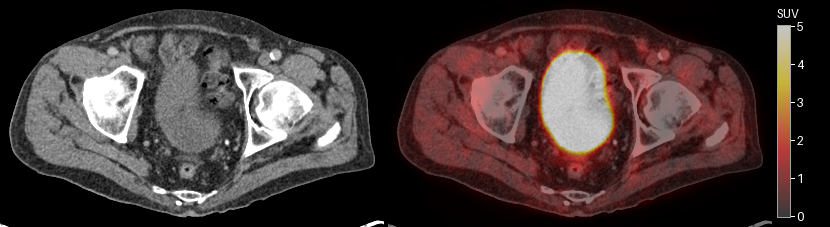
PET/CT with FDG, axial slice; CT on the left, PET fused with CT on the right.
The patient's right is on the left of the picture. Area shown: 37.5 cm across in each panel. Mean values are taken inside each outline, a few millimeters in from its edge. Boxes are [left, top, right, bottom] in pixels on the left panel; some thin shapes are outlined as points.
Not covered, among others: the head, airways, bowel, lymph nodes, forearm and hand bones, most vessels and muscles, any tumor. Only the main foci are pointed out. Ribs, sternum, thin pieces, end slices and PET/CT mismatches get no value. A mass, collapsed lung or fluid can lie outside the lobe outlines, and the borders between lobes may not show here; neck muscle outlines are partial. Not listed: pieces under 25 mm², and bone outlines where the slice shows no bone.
Pelvic level.
Outlined structures:
Urinary bladder: [151, 49, 225, 155]; peak over SUV 5, where the scale ends
Left femoral artery: [270, 48, 281, 60]
Right external iliac or femoral artery: [108, 47, 117, 55]
Left femoral vein: [258, 51, 270, 66]
Right external iliac or femoral vein: [118, 51, 130, 64]
Left gluteus maximus: outline 344,144 352,145 354,150 340,163 291,170 237,197 224,195 236,179 254,168; SUVmean about 0.6
Right gluteus maximus: outline 30,131 51,144 70,145 112,162 140,179 153,194 139,194 90,170 47,160 34,149; SUVmean about 0.7
Right gluteus medius: [27, 84, 75, 144]; SUVmean about 0.8
Right gluteus minimus: outline 54,78 60,81 73,104 83,111 95,128 95,134 76,126 51,101 51,81; SUVmean about 0.9
Left iliopsoas: [281, 55, 315, 83]; SUVmean about 0.9
Right iliopsoas: [62, 47, 115, 72]; SUVmean about 1.0
Left hip bone around the acetabulum: outline 233,67 258,68 272,75 267,86 252,91 250,104 257,107 258,114 267,124 286,133 281,140 246,157 248,121 244,91 236,83; SUVmean about 0.7
Right ilium and acetabulum: [84, 65, 144, 143]; SUVmean about 0.6
Sacrum: [173, 190, 215, 203] and [153, 187, 166, 192]
Left femur: [255, 80, 313, 132] and [318, 122, 340, 147]; SUVmean about 0.3
Right femur: [104, 90, 118, 104]